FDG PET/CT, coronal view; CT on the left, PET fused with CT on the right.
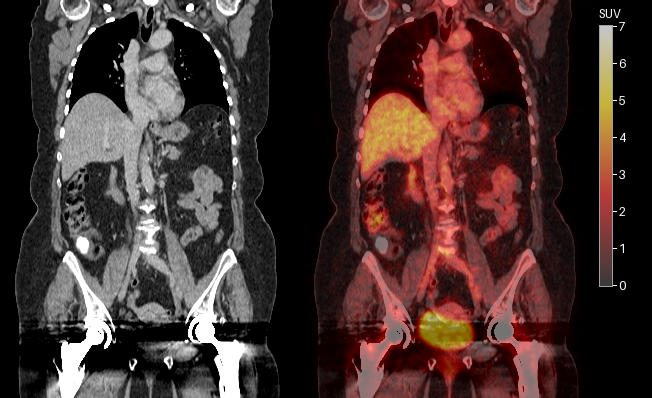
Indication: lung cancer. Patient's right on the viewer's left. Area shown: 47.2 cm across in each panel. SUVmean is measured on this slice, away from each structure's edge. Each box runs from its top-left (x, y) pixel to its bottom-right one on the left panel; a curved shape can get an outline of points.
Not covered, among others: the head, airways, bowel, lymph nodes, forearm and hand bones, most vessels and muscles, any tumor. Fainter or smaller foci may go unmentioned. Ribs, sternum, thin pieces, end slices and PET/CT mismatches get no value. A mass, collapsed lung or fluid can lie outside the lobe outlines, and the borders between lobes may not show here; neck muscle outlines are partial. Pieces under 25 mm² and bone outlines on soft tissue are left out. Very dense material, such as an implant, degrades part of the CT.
The plane lies in the middle of the trunk.
Left adrenal gland at (156, 154) to (161, 166). Right kidney at (104, 190) to (110, 194). Liver, (62, 94) to (131, 181), SUVmean about 3.7. The left lower lobe is at (182, 79) to (228, 114), SUVmean about 0.2, well below the liver. Right lower lobe outline (73, 77) (88, 77) (92, 81) (108, 86) (118, 94) (122, 94) (126, 110) (123, 112) (110, 97) (99, 91) (90, 91) (76, 98) (69, 110): SUVmean about 0.8, well below the liver. Right middle lobe, (74, 64) to (122, 93), SUVmean about 0.8, well below the liver. The left upper lobe is at (167, 19) to (220, 97), SUVmean about 0.8, well below the liver. Right upper lobe, (76, 13) to (136, 70), SUVmean about 0.8, well below the liver. Pancreas (167, 146) to (180, 159): SUVmean about 1.4, well below the liver. Stomach (156, 122) to (187, 142): SUVmean about 1.6, below the liver. Myocardium (159, 86) to (183, 119): SUVmean about 1.8, below the liver. The left atrium is at (146, 75) to (171, 108), SUVmean about 2.7, below the liver. Right atrium (125, 83) to (150, 117): SUVmean about 2.7, below the liver. Left ventricle (161, 90) to (175, 112): SUVmean about 3.0, below the liver. The aorta is at (140, 152) to (154, 194) and (150, 30) to (171, 48), SUVmean about 2.8, below the liver. The left iliac or femoral vein is at (145, 253) to (169, 275) and (172, 280) to (182, 299), SUVmean about 2.5, below the liver. Right iliac or femoral vein outline (134, 248) (138, 250) (138, 256) (128, 276) (124, 296) (122, 299) (118, 299) (118, 291) (125, 281) (128, 261): SUVmean about 2.3, below the liver. Inferior vena cava, (123, 115) to (148, 204) and (137, 235) to (139, 239), SUVmean about 2.7, below the liver. Portal and splenic vein: (162, 150) to (168, 155) and (103, 143) to (108, 147). The pulmonary artery is at (139, 53) to (166, 70), SUVmean about 2.7, below the liver. Left gluteus medius (225, 265) to (248, 316): SUVmean about 1.2. Right gluteus medius (45, 263) to (73, 318): SUVmean about 1.1. Left gluteus minimus (214, 283) to (225, 316): SUVmean about 1.1. Right gluteus minimus, (75, 283) to (86, 316), SUVmean about 1.0. Left iliopsoas outline (166, 227) (174, 235) (185, 255) (194, 283) (218, 259) (215, 275) (191, 305) (186, 303) (167, 260): SUVmean about 1.2. The right iliopsoas is at (82, 244) to (128, 305), SUVmean about 1.2. Left hip bone outline (227, 248) (232, 250) (235, 262) (221, 274) (213, 291) (211, 309) (212, 313) (215, 314) (215, 320) (213, 322) (211, 320) (198, 320) (191, 329) (191, 339) (189, 339) (184, 331) (186, 317) (198, 297) (216, 275) (219, 261) and (164, 355) to (171, 367): SUVmean about 1.4. Right hip bone, outline (66, 252) (72, 252) (75, 255) (75, 260) (84, 281) (101, 300) (110, 315) (113, 325) (110, 337) (114, 343) (111, 341) (106, 344) (107, 336) (105, 333) (102, 333) (99, 329) (90, 329) (85, 326) (84, 319) (87, 316) (86, 298) (73, 270) (62, 260) and (129, 359) to (136, 369), SUVmean about 1.5. Left clavicle: (186, 4) to (192, 10). Right clavicle at (104, 4) to (110, 10). Left femur (195, 321) to (241, 397): SUVmean about 0.9. Right femur (58, 327) to (103, 397): SUVmean about 0.9. Left humerus (216, 0) to (240, 14): SUVmean about 0.8. Right humerus, (60, 0) to (88, 20), SUVmean about 0.8. The vertebrae (parts of four levels) are at (143, 0) to (157, 5) and (145, 220) to (152, 222) and (141, 227) to (157, 243) and (139, 248) to (155, 252). Right ribs at (106, 17) to (113, 22) and (88, 28) to (94, 33) and (76, 45) to (81, 50) and (71, 58) to (75, 65) and (68, 73) to (72, 80) and (66, 90) to (70, 97) and (64, 105) to (68, 114) and (59, 128) to (63, 138) and (57, 152) to (61, 159) and (57, 178) to (59, 187). Left ribs at (184, 23) to (192, 27) and (203, 34) to (208, 40) and (214, 49) to (219, 57) and (219, 66) to (224, 72) and (222, 81) to (227, 87) and (227, 96) to (230, 104) and (230, 116) to (234, 125) and (231, 135) to (234, 144) and (233, 158) to (236, 164) and (231, 182) to (235, 189).
There is also increased uptake at (128, 315) to (141, 322), (152, 325) to (159, 329) and (128, 323) to (133, 328) (highest among them: peak SUV 6.2 in this picture).